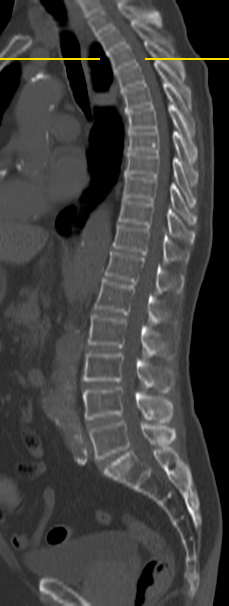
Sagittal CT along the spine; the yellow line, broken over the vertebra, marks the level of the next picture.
The line crosses the T3 vertebral body.
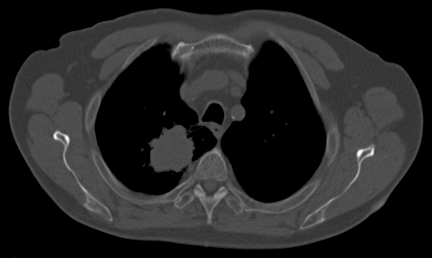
Transverse CT slice, bone window.
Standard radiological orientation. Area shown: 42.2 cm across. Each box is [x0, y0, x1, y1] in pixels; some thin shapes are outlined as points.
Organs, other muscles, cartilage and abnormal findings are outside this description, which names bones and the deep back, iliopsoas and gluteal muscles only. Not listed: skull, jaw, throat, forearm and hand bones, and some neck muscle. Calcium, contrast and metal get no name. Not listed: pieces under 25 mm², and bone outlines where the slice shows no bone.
| Structure | Location |
|---|---|
| T3 | [195, 148, 226, 180] and [198, 196, 221, 223] |
| part of T4 | [175, 184, 204, 207] and [225, 196, 241, 212] and [215, 187, 226, 197] |
| left rib 2 | outline 279,41 283,41 294,51 314,87 320,109 305,83 298,62 |
| left rib 3 | [325, 127, 338, 164] |
| left rib 4 | outline 316,181 317,186 308,197 281,212 248,208 227,185 228,182 244,197 274,204 297,195 |
| right rib 2 | [122, 39, 155, 67] |
| right rib 3 | [85, 93, 100, 129] |
| right rib 4 | outline 93,151 121,185 120,191 141,201 166,195 190,177 193,176 194,181 172,201 135,203 119,195 105,181 93,160 |
| sternum | [189, 33, 245, 56] |
| left scapula | outline 372,144 373,154 361,163 358,176 349,187 327,206 324,219 302,228 309,214 343,191 356,174 357,151 |
| right scapula | outline 56,130 69,137 65,153 68,165 80,183 108,209 110,220 106,214 90,210 84,205 84,194 64,163 63,146 53,137 |
| left paraspinal muscles | [215, 205, 244, 226] |
| right paraspinal muscles | [172, 202, 203, 221] |